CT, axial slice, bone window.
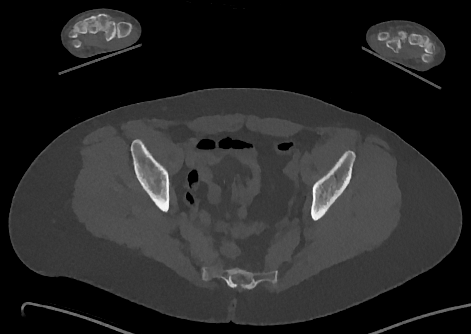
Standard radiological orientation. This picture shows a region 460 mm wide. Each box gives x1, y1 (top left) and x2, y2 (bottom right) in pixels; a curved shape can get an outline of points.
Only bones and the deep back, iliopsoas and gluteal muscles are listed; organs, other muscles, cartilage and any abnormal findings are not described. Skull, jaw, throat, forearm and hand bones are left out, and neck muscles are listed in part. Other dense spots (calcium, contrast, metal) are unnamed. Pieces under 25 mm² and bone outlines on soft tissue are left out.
The slice passes through the pelvis.
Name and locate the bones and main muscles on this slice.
| Structure | Location |
|---|---|
| left ilium | x1=311 y1=151 x2=354 y2=220 |
| right ilium | x1=131 y1=138 x2=168 y2=213 |
| sacrum | x1=203 y1=267 x2=276 y2=289 |
| left gluteus maximus | outline 387,213 393,213 395,223 380,241 327,264 292,286 280,283 291,265 314,242 349,232 |
| right gluteus maximus | outline 80,198 175,239 198,270 199,280 188,280 166,261 96,231 80,215 77,206 |
| left gluteus medius | x1=331 y1=150 x2=395 y2=227 |
| right gluteus medius | x1=77 y1=145 x2=130 y2=209 |
| left gluteus minimus | outline 362,150 372,152 366,180 346,203 337,206 353,178 357,156 |
| right gluteus minimus | outline 113,139 119,139 124,145 130,171 149,203 131,192 117,175 110,155 |
| left iliopsoas | x1=300 y1=130 x2=352 y2=180 |
| right iliopsoas | x1=128 y1=124 x2=181 y2=169 |